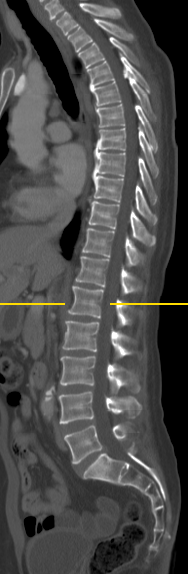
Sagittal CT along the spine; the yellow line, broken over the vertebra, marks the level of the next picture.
The slice is at L1.
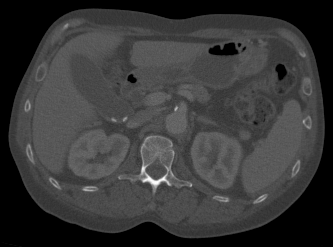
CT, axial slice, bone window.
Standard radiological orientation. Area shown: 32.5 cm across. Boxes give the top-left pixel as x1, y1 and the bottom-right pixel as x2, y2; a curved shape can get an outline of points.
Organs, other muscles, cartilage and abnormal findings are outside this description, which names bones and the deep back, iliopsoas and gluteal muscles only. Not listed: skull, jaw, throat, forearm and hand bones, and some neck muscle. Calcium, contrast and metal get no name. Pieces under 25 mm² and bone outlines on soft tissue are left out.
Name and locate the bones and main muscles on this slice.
| Structure | Location |
|---|---|
| L1 | outline 151,136 170,140 173,149 171,173 178,180 189,181 190,186 169,185 163,181 157,184 154,192 147,180 118,178 140,173 143,163 141,145 |
| left rib 8 | x1=303 y1=78 x2=311 y2=94 |
| left rib 9 | x1=303 y1=115 x2=311 y2=128 |
| left rib 10 | x1=292 y1=160 x2=299 y2=176 |
| left rib 11 | x1=254 y1=194 x2=267 y2=203 |
| left rib 12 | x1=214 y1=195 x2=228 y2=202 |
| right rib 8 | x1=35 y1=64 x2=45 y2=80 |
| right rib 9 | x1=24 y1=100 x2=30 y2=111 |
| right rib 10 | x1=26 y1=144 x2=34 y2=163 |
| right rib 11 | x1=49 y1=178 x2=60 y2=188 |
| right rib 12 | x1=83 y1=186 x2=97 y2=191 |
| left paraspinal muscles | x1=158 y1=189 x2=237 y2=222 |
| right paraspinal muscles | x1=77 y1=184 x2=150 y2=214 |
| left psoas muscle | x1=178 y1=160 x2=185 y2=171 |
| right psoas muscle | x1=125 y1=146 x2=134 y2=168 |